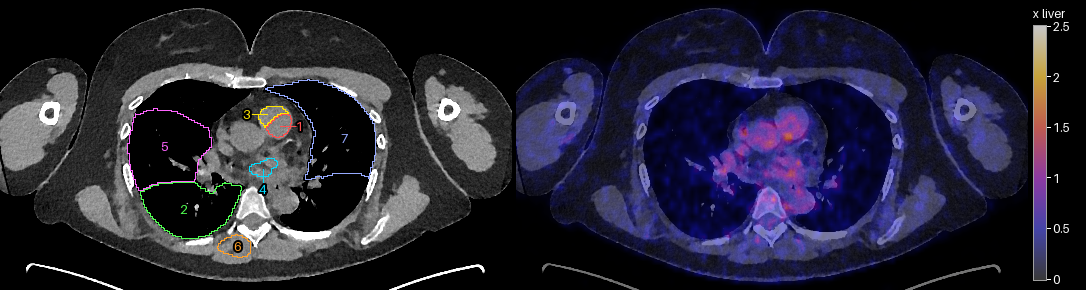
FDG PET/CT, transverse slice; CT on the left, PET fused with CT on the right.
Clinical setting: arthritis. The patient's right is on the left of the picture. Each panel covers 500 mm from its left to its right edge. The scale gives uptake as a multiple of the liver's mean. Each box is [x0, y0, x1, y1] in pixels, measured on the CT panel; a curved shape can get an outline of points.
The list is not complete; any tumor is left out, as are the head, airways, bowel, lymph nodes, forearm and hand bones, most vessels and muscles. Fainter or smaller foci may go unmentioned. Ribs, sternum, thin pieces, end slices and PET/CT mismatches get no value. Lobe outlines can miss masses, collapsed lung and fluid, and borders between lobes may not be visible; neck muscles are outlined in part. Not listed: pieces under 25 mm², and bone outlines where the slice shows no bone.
Thoracic level.
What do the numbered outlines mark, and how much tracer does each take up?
1: pulmonary artery, mean uptake 0.9 times the liver's
2: right lower lobe, mean uptake 0.3 times the liver's
3: right ventricular outflow tract at its junction with the pulmonary artery
4: left atrium
5: right middle lobe, mean uptake 0.2 times the liver's
6: right deep back muscles, mean uptake 0.4 times the liver's
7: left upper lobe, mean uptake 0.2 times the liver's
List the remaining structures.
Left lower lobe: [281, 174, 369, 231]; mean uptake 0.3 times the liver's
Right upper lobe: [136, 79, 248, 126]; mean uptake 0.2 times the liver's
Right atrium: [217, 124, 223, 134]
Aorta: [230, 122, 264, 152] and [273, 189, 298, 213]; mean uptake 0.8 times the liver's
Left deep back muscles: [260, 234, 297, 257]; mean uptake 0.3 times the liver's
Left humerus: [439, 97, 460, 121]; mean uptake 0.3 times the liver's
Right humerus: [38, 100, 60, 124]; mean uptake 0.3 times the liver's
Left scapula: [362, 217, 387, 244]
Sternum: [232, 76, 266, 87]
Vertebra: [237, 188, 268, 219] and [237, 225, 270, 245]; mean uptake 0.7 times the liver's
Right ribs: [163, 80, 173, 83] and [129, 97, 142, 108] and [121, 123, 130, 137] and [123, 163, 133, 191] and [186, 237, 216, 244]
Left ribs: [331, 83, 356, 96] and [369, 111, 380, 122] and [377, 134, 385, 148] and [366, 169, 376, 199] and outline 273,221 292,231 330,231 330,234 314,239 296,239 282,232